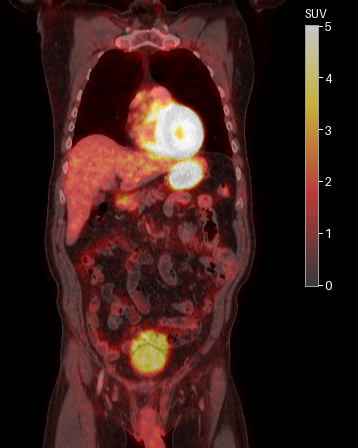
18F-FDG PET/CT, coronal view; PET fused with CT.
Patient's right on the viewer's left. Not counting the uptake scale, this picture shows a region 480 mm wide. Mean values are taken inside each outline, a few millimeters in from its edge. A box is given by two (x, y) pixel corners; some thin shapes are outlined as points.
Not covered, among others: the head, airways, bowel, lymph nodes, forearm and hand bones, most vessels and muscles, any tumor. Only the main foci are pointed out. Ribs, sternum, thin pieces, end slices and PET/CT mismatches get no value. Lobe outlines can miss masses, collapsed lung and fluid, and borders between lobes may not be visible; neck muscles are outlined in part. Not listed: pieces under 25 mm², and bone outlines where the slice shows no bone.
The plane lies in the front part of the trunk.
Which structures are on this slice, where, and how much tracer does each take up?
[{"structure": "urinary bladder", "location": "(131, 347)-(163, 374)", "uptake": "peak SUV 4.8 in this picture"}, {"structure": "gallbladder", "location": "(92, 193)-(104, 205)", "uptake": "SUVmean 0.9"}, {"structure": "liver", "location": "outline (90, 135) (103, 135) (129, 152) (144, 152) (145, 154) (168, 157) (169, 159) (201, 157) (205, 161) (206, 168) (198, 164) (192, 164) (175, 170) (164, 171) (148, 183) (131, 190) (121, 190) (120, 184) (124, 177) (124, 172) (118, 171) (114, 176) (115, 188) (110, 188) (109, 190) (98, 189) (97, 194) (91, 201) (88, 216) (83, 221) (75, 241) (71, 245) (66, 245) (65, 232) (68, 226) (68, 210) (66, 209) (65, 201) (65, 184) (68, 165) (70, 164) (70, 154) (77, 142)", "uptake": "SUVmean 2.0"}, {"structure": "right lower lobe", "location": "(72, 129)-(95, 145)"}, {"structure": "right middle lobe", "location": "(74, 92)-(133, 145)", "uptake": "SUVmean 0.4"}, {"structure": "left upper lobe", "location": "(150, 51)-(229, 155)", "uptake": "SUVmean 0.4"}, {"structure": "right upper lobe", "location": "(84, 51)-(142, 95)", "uptake": "SUVmean 0.4"}, {"structure": "pancreas", "location": "(137, 189)-(162, 213)"}, {"structure": "stomach", "location": "(169, 165)-(205, 188) and (120, 193)-(142, 211)", "uptake": "above SUV 5, the top of the scale"}, {"structure": "myocardium", "location": "(164, 107)-(203, 155)", "uptake": "above SUV 5, the top of the scale"}, {"structure": "right atrium", "location": "(129, 99)-(136, 110) and (126, 112)-(133, 121)"}, {"structure": "left ventricle", "location": "(173, 112)-(198, 149)", "uptake": "above SUV 5, the top of the scale"}, {"structure": "right ventricle", "location": "(137, 94)-(175, 155)", "uptake": "SUVmean 4.3"}, {"structure": "right femoral artery", "location": "(98, 371)-(102, 391)"}, {"structure": "portal and splenic vein", "location": "(117, 172)-(123, 177)"}, {"structure": "pulmonary artery", "location": "(151, 86)-(169, 95)"}, {"structure": "right iliopsoas", "location": "(75, 354)-(90, 378)"}, {"structure": "left clavicle", "location": "(164, 26)-(166, 31)"}, {"structure": "sternum", "location": "(128, 28)-(165, 50)"}, {"structure": "right ribs", "location": "(98, 52)-(102, 57) and (87, 69)-(90, 80) and (77, 90)-(81, 100) and (71, 109)-(76, 117) and (68, 122)-(73, 130) and (65, 137)-(70, 149) and (63, 163)-(67, 171) and (60, 191)-(64, 203)"}, {"structure": "left ribs", "location": "(174, 37)-(179, 46) and (193, 52)-(198, 57) and (207, 66)-(212, 76) and (218, 86)-(223, 96) and (223, 105)-(228, 115) and (226, 122)-(231, 130) and (232, 141)-(236, 153) and (235, 169)-(239, 179) and (235, 199)-(242, 207)"}]
There is also increased uptake at (155, 337)-(162, 344) and (149, 336)-(153, 338) (highest among them: peak SUV 4.5 in this picture).